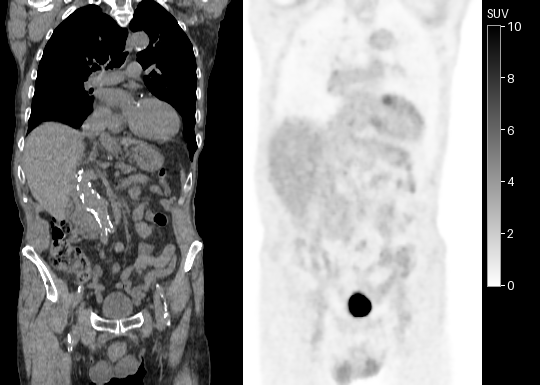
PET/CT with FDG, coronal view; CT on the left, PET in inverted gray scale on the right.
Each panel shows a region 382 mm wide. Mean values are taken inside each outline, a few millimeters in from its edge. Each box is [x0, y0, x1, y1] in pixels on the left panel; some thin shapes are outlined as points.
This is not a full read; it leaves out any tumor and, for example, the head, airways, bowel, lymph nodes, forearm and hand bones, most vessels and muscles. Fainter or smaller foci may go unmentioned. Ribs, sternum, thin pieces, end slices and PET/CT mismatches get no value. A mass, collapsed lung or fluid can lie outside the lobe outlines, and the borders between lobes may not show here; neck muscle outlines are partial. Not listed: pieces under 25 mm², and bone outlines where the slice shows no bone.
The plane lies in the middle of the trunk.
| Structure | Location | Uptake |
|---|---|---|
| urinary bladder | [102, 292, 132, 319] | peak above SUV 10, the top of the scale |
| liver | [23, 121, 82, 219] and [120, 139, 136, 145] | SUVmean 2.5 |
| left lower lobe | [189, 153, 192, 157] | - |
| right lower lobe | [28, 84, 92, 131] | SUVmean 0.5 |
| right middle lobe | [35, 76, 92, 104] | SUVmean 0.3 |
| left upper lobe | [130, 0, 196, 154] | SUVmean 0.4 |
| right upper lobe | [37, 5, 127, 80] | SUVmean 0.4 |
| pancreas | [116, 162, 135, 173] | SUVmean 1.6 |
| stomach | [123, 141, 162, 170] and [106, 144, 121, 152] | SUVmean 2.0 |
| myocardium | outline 143,97 160,98 170,104 176,111 179,118 179,129 169,140 142,138 129,131 125,124 125,118 133,127 146,134 164,135 171,132 174,127 174,118 165,106 158,103 141,103 140,100 | SUVmean 2.6 |
| left atrium | [101, 88, 135, 110] | SUVmean 1.9 |
| right atrium | [94, 105, 121, 129] | SUVmean 2.1 |
| left ventricle | [125, 102, 173, 134] | SUVmean 2.3 |
| aorta | [76, 171, 108, 226] and [132, 33, 148, 46] | SUVmean 2.0 |
| left femoral artery | [163, 302, 169, 324] | - |
| left external iliac or femoral artery | [156, 285, 163, 298] | - |
| left common iliac artery | [107, 225, 113, 231] | - |
| right common iliac artery | [100, 227, 107, 243] | - |
| right external iliac artery | [78, 285, 82, 291] | - |
| left external iliac or femoral vein | [153, 292, 163, 326] | SUVmean 1.9 |
| right external iliac or femoral vein | [75, 292, 81, 303] | - |
| inferior vena cava | [81, 113, 104, 136] and outline 72,192 76,193 80,205 84,207 86,212 93,216 96,228 92,229 83,221 71,196 | SUVmean 1.8 |
| portal and splenic vein | [114, 171, 118, 177] | - |
| pulmonary artery | [88, 63, 140, 87] | SUVmean 2.0 |
| right gluteus medius | [21, 274, 30, 303] | SUVmean 0.7 |
| right gluteus minimus | [28, 262, 42, 301] | SUVmean 0.8 |
| left iliopsoas | [166, 260, 187, 314] | SUVmean 0.8 |
| right iliopsoas | [48, 272, 73, 333] | SUVmean 1.0 |
| left pubic bone | [120, 313, 142, 333] | SUVmean 1.4 |
| left ilium | [185, 241, 200, 271] | SUVmean 1.1 |
| right ilium | outline 27,244 31,246 49,274 56,292 55,301 47,298 46,288 37,265 23,254 22,250 | SUVmean 1.1 |
| right pubic bone | [90, 313, 118, 333] | SUVmean 1.3 |
| left humerus | [201, 0, 206, 1] | - |
| right humerus | [28, 0, 52, 8] | SUVmean 0.7 |
| right scapula | [37, 4, 52, 11] and [64, 0, 70, 3] | - |
| vertebrae (parts of two levels) | [101, 0, 132, 15] and [116, 18, 130, 25] | SUVmean 1.4 |
| right ribs | [89, 0, 100, 4] and [62, 7, 74, 18] and [46, 30, 51, 39] and [36, 51, 41, 61] and [31, 70, 36, 78] and [28, 88, 33, 97] and [24, 107, 30, 120] and [18, 137, 22, 150] and [18, 167, 23, 182] | - |
| left ribs | [156, 0, 166, 8] and [178, 21, 185, 31] and [193, 47, 196, 55] and [196, 69, 199, 78] and [196, 90, 199, 99] and [195, 111, 199, 122] and [196, 135, 200, 147] and [185, 174, 190, 185] | - |